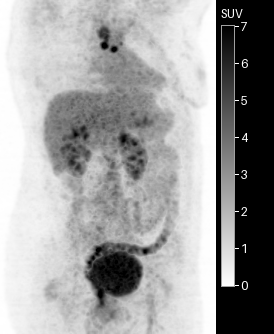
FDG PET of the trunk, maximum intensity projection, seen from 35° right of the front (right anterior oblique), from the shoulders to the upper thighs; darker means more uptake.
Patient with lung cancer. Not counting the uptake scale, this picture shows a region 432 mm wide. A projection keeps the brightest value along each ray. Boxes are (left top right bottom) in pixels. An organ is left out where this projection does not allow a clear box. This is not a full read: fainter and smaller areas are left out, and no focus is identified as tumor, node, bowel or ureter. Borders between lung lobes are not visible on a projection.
Heart (100 57 172 99): peak SUV 4.3 in this picture. Liver, (42 89 161 181), projected value about SUV 3.5. Right kidney (54 122 95 183): peak above SUV 7, the top of the scale. Left kidney, (114 126 149 186), peak above SUV 7, the top of the scale.
A focus of increased uptake lies in the chest, near the midline, at (97 24 111 50); peak above SUV 7, the top of the scale. A focus of increased uptake lies in the chest, left of the midline, at (108 44 119 52); peak above SUV 7, the top of the scale. There is a focus of increased uptake over the liver (peak SUV 5.2 in this picture), at (134 117 147 126).
There is also increased uptake at (84 242 142 309) and (140 246 151 255) on this projection (brightest of these: peak above SUV 7, the top of the scale).